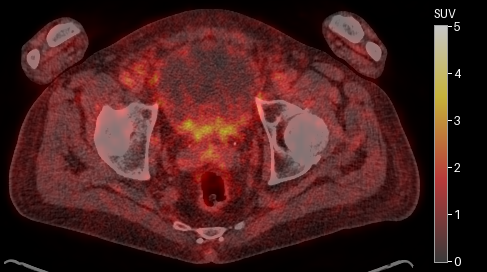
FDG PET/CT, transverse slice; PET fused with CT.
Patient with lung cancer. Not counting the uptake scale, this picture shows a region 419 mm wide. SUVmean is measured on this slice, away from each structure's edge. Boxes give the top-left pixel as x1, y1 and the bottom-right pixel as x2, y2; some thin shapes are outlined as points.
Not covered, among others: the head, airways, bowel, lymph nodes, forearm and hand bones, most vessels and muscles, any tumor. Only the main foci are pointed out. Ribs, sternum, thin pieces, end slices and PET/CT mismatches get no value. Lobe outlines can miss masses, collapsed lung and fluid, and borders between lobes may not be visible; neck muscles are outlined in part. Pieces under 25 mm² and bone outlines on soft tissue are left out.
The slice passes through the pelvis.
Structures:
- Bladder: x1=159 y1=44 x2=258 y2=142; SUV up to 3.6 here
- Left external iliac or femoral artery: x1=285 y1=68 x2=296 y2=81
- Right external iliac or femoral artery: x1=118 y1=71 x2=130 y2=83
- Left external iliac or femoral vein: x1=272 y1=74 x2=288 y2=93; mean SUV 1.6
- Right external iliac or femoral vein: x1=129 y1=76 x2=142 y2=92
- Left gluteus maximus: outline 375,173 381,176 378,187 359,200 320,207 257,235 243,233 257,217 306,191 345,180 353,182; mean SUV 0.8
- Right gluteus maximus: outline 43,173 61,185 105,191 125,199 161,217 177,236 163,235 100,210 52,203 41,192; mean SUV 0.8
- Left gluteus medius: x1=343 y1=154 x2=373 y2=181; mean SUV 0.8
- Right gluteus medius: x1=38 y1=116 x2=80 y2=186; mean SUV 0.8
- Left gluteus minimus: outline 348,113 353,116 353,141 344,158 334,166 328,167 329,160 342,144
- Right gluteus minimus: outline 71,117 80,136 107,165 107,170 88,166 75,155 69,144; mean SUV 0.8
- Left iliopsoas muscle: x1=286 y1=73 x2=330 y2=103; mean SUV 0.9
- Right iliopsoas muscle: x1=83 y1=74 x2=128 y2=106; mean SUV 0.9
- Left pelvic bone around the acetabulum: x1=255 y1=97 x2=319 y2=184; mean SUV 0.6
- Right iliac bone and acetabulum: x1=94 y1=100 x2=157 y2=179; mean SUV 0.6
- Sacrum: x1=195 y1=227 x2=225 y2=243 and x1=174 y1=221 x2=193 y2=230 and x1=235 y1=222 x2=244 y2=229
- Left femur: x1=283 y1=111 x2=329 y2=156; mean SUV 0.5